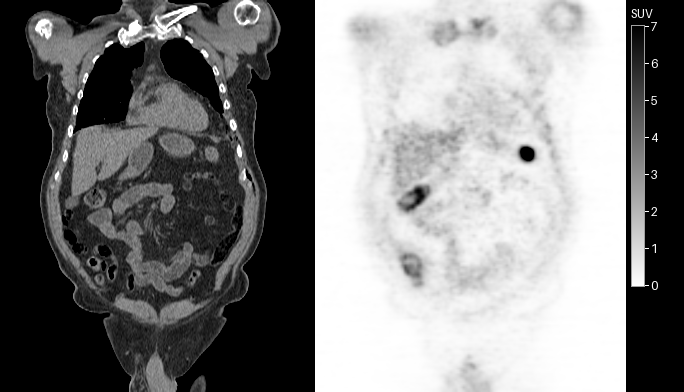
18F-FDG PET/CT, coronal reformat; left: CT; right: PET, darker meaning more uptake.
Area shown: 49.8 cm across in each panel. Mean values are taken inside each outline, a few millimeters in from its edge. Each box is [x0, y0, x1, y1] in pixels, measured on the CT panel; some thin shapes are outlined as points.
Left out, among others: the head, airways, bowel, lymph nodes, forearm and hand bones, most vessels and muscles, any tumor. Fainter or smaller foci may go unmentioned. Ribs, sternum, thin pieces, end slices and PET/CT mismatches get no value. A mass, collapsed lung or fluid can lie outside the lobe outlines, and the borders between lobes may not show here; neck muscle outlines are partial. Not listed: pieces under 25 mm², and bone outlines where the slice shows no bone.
The plane lies in the front part of the trunk.
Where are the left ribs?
At [169, 24, 180, 38] and [185, 38, 191, 42] and [201, 51, 206, 57] and [212, 68, 217, 74] and [220, 84, 223, 93] and [224, 101, 228, 108] and [230, 120, 236, 130] and [237, 146, 240, 157] and [242, 169, 245, 179].
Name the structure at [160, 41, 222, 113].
Left upper lobe, SUVmean about 0.5, well below the liver.
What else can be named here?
Left ventricle: [182, 105, 205, 128]; SUVmean about 1.3, below the liver
Gallbladder: [65, 197, 76, 207]
Right upper lobe: [86, 43, 144, 87]; SUVmean about 0.4, well below the liver
Left clavicle: [155, 6, 195, 29]; SUVmean about 1.9
Right middle lobe: [75, 86, 131, 130]; SUVmean about 0.4, well below the liver
Right atrium: [126, 88, 142, 125]; SUVmean about 1.2, below the liver
Right ribs: [104, 41, 111, 46] and [93, 56, 98, 63] and [84, 73, 87, 83] and [77, 90, 81, 98] and [73, 105, 76, 113] and [68, 126, 72, 136] and [63, 152, 67, 162] and [55, 173, 59, 181]
Left humerus: [234, 0, 259, 25]; SUVmean about 1.2
Sternum: [124, 23, 162, 44]
Liver: [71, 126, 156, 194]; SUVmean about 2.1
Stomach: [120, 143, 152, 179] and [159, 133, 193, 157]; SUVmean about 1.4, below the liver
Right ventricle: [140, 84, 187, 128]; SUVmean about 1.2, below the liver
Myocardium: [171, 98, 209, 134]; SUVmean about 1.3, below the liver
Right clavicle: [129, 21, 137, 27]
Right humerus: [35, 19, 51, 38]; SUVmean about 1.9
Further areas of uptake in the abdomen or pelvis: [88, 186, 112, 211], [204, 146, 219, 160], [89, 264, 94, 273] and [99, 274, 103, 275]; highest among them: peak over SUV 7, where the scale ends.